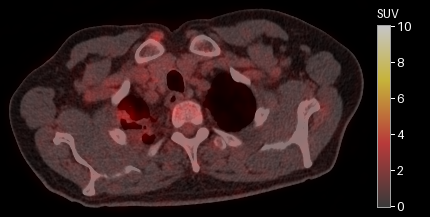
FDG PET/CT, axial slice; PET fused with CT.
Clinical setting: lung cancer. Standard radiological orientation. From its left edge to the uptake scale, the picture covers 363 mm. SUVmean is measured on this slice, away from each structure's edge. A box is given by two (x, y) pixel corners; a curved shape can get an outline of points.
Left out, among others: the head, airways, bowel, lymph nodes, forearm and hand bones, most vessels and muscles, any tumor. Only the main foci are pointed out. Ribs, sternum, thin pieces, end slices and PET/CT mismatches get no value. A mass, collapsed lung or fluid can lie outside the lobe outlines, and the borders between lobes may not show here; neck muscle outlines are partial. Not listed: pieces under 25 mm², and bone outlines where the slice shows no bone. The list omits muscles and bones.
Lower neck and top of the chest.
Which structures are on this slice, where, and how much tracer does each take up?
Structures:
Upper lobe of the left lung: (206, 77)-(253, 129); mean SUV 0.5
Upper lobe of the right lung: (133, 100)-(147, 113)
Left lobe of the thyroid: (174, 55)-(196, 77)
Right lobe of the thyroid: (152, 56)-(173, 91); mean SUV 1.6
There is a focus of increased uptake in the lower neck or upper chest, right of the midline, next to the right clavicle (SUV up to 3.4 here), at (154, 35)-(158, 40). There is a focus of increased uptake in the chest, right of the midline (SUV up to 3.2 here), at (119, 112)-(133, 120).